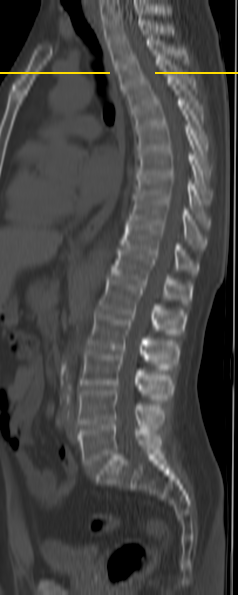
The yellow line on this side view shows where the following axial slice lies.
The slice is at T4.
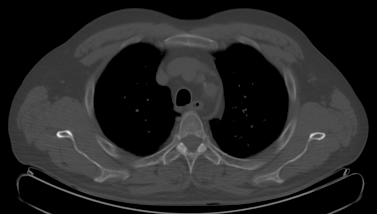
Transverse CT slice, bone window.
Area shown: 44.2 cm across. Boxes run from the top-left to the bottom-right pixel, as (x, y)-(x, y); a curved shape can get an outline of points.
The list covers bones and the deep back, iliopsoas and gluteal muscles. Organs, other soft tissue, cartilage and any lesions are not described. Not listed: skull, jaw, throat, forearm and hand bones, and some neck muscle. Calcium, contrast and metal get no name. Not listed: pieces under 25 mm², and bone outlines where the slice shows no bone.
[{"structure": "T4 vertebra", "location": "(178, 113)-(204, 138) and (180, 150)-(204, 171)"}, {"structure": "part of T5", "location": "(163, 143)-(186, 163) and (204, 152)-(219, 163) and (197, 144)-(205, 151)"}, {"structure": "left 2nd rib", "location": "(238, 33)-(258, 48)"}, {"structure": "left 3rd rib", "location": "(284, 72)-(295, 99)"}, {"structure": "left 4th rib", "location": "outline (291, 121) (295, 123) (294, 129) (287, 142) (277, 151) (280, 146) (279, 139)"}, {"structure": "left 5th rib", "location": "outline (205, 136) (213, 146) (228, 156) (250, 160) (259, 165) (253, 169) (246, 169) (223, 162) (220, 156) (204, 142)"}, {"structure": "right 2nd rib", "location": "(121, 39)-(135, 47)"}, {"structure": "right 3rd rib", "location": "(85, 82)-(93, 115)"}, {"structure": "right 4th rib", "location": "(97, 136)-(118, 157)"}, {"structure": "right 5th rib", "location": "outline (174, 138) (177, 141) (176, 145) (165, 154) (159, 156) (157, 162) (146, 166) (136, 166) (142, 159) (168, 146)"}, {"structure": "sternum", "location": "(166, 33)-(213, 46)"}, {"structure": "left scapula", "location": "outline (313, 132) (322, 132) (325, 135) (323, 138) (319, 140) (312, 139) (308, 143) (305, 151) (299, 157) (286, 163) (279, 170) (278, 175) (281, 181) (278, 182) (271, 179) (261, 181) (256, 180) (257, 176) (264, 175) (276, 170) (286, 162) (301, 153) (306, 146) (309, 135)"}, {"structure": "right scapula", "location": "outline (61, 130) (69, 130) (76, 147) (92, 160) (105, 168) (125, 171) (127, 175) (96, 180) (101, 173) (100, 168) (80, 153) (70, 138) (59, 138) (56, 134)"}, {"structure": "left deep back muscles", "location": "(195, 159)-(221, 182)"}, {"structure": "right deep back muscles", "location": "(158, 159)-(186, 183)"}]